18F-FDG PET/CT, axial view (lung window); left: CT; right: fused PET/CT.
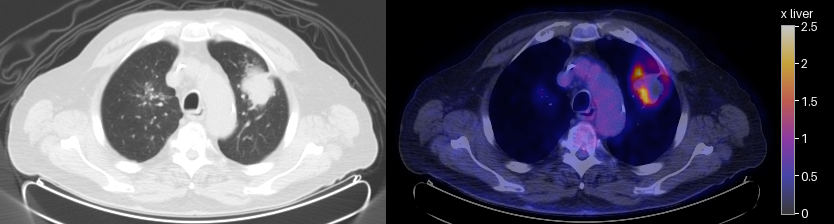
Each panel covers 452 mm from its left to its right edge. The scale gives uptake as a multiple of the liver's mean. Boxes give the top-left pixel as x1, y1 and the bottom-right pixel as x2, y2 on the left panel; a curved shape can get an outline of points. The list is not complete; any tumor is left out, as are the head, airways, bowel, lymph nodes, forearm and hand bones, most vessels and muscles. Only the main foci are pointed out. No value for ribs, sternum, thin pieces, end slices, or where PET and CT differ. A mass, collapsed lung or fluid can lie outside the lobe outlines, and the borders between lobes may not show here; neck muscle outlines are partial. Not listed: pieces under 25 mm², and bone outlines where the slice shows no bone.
Chest.
The left upper lobe is at x1=206 y1=39 x2=289 y2=164, mean uptake 0.2 times the liver's. The right upper lobe is at x1=100 y1=39 x2=182 y2=163, mean uptake 0.2 times the liver's. Aorta x1=197 y1=66 x2=235 y2=136: mean uptake 0.7 times the liver's. The left deep back muscles are at x1=195 y1=166 x2=222 y2=186, mean uptake 0.3 times the liver's. The right deep back muscles are at x1=157 y1=165 x2=186 y2=187, mean uptake 0.3 times the liver's. Left scapula: outline 309,143 321,147 322,150 318,154 306,154 293,169 278,176 271,183 272,192 245,192 246,187 258,187 277,175 291,169 299,161 305,147. Right scapula at outline 71,137 77,139 86,160 118,182 130,185 132,189 105,188 108,179 101,171 89,165 75,148 65,148 61,145 62,140. Sternum: x1=181 y1=23 x2=209 y2=41. Vertebra, x1=173 y1=124 x2=216 y2=175, mean uptake 0.7 times the liver's. Right ribs: x1=122 y1=34 x2=152 y2=60 and x1=93 y1=116 x2=104 y2=144 and x1=118 y1=162 x2=140 y2=171. Left ribs at outline 235,29 240,31 263,52 273,68 259,52 239,42 231,35 231,32 and x1=285 y1=113 x2=296 y2=145 and x1=207 y1=140 x2=211 y2=147 and x1=244 y1=163 x2=270 y2=174.
Focal uptake in the left lung field, in or next to the left upper lobe, at x1=242 y1=66 x2=253 y2=79: peak uptake 2.4 times the liver's mean. Focal uptake in the chest, left of the midline, next to the left upper lobe, at x1=247 y1=86 x2=260 y2=103: peak uptake 2.1 times the liver's mean.